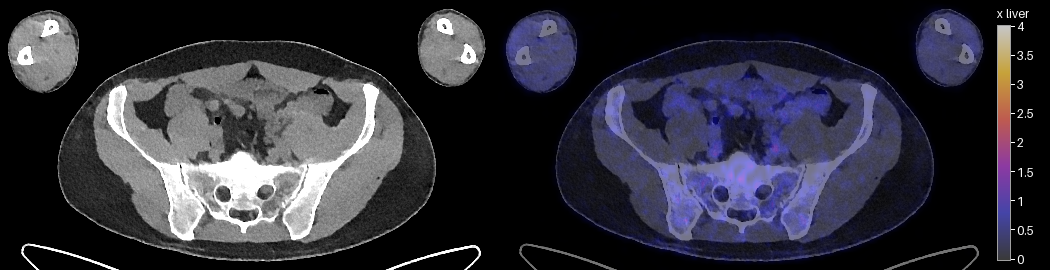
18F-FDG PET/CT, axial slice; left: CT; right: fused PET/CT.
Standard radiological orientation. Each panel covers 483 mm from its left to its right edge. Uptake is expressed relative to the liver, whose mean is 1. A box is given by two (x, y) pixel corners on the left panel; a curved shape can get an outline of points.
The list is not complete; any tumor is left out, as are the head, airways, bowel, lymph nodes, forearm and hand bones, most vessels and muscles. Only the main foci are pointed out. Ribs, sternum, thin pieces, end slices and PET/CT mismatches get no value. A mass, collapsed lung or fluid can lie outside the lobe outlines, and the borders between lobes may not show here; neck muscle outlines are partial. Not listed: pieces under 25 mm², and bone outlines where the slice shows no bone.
Pelvis.
| Structure | Location | Uptake |
|---|---|---|
| left iliac artery | (280, 124)-(287, 130) | - |
| right iliac artery | (210, 126)-(219, 134) | - |
| left iliac vein | (274, 143)-(290, 159) | - |
| right iliac vein | (211, 133)-(221, 149) | - |
| left paraspinal muscles | (250, 223)-(283, 240) | about 0.2 x liver |
| right paraspinal muscles | (200, 220)-(238, 240) | about 0.3 x liver |
| left gluteus maximus | outline (368, 189) (373, 189) (369, 199) (346, 222) (321, 236) (314, 232) (317, 221) (325, 213) | about 0.2 x liver |
| right gluteus maximus | (131, 195)-(166, 229) | about 0.2 x liver |
| left gluteus medius | outline (385, 106) (392, 107) (400, 120) (400, 151) (395, 163) (375, 179) (351, 189) (338, 202) (322, 208) (322, 198) (334, 176) (381, 132) | about 0.2 x liver |
| right gluteus medius | outline (96, 123) (104, 124) (155, 173) (166, 192) (166, 205) (161, 208) (154, 205) (105, 163) (97, 151) | about 0.2 x liver |
| left iliopsoas muscle | (284, 98)-(366, 160) | about 0.2 x liver |
| right iliopsoas muscle | (125, 109)-(209, 162) | about 0.2 x liver |
| left iliac bone | outline (364, 83) (377, 88) (373, 133) (331, 174) (320, 195) (310, 230) (294, 239) (284, 225) (284, 214) (303, 188) (308, 166) (334, 160) (360, 136) (366, 118) | about 0.5 x liver |
| right iliac bone | outline (123, 83) (127, 86) (124, 121) (128, 133) (160, 162) (179, 163) (182, 184) (201, 205) (202, 216) (193, 229) (193, 239) (180, 239) (172, 233) (168, 219) (171, 205) (162, 174) (109, 122) (109, 94) (114, 86) | about 0.6 x liver |
| sacrum | (182, 157)-(307, 233) | about 0.6 x liver |